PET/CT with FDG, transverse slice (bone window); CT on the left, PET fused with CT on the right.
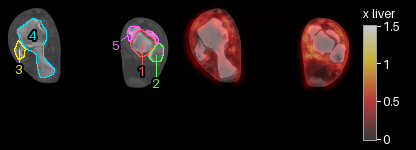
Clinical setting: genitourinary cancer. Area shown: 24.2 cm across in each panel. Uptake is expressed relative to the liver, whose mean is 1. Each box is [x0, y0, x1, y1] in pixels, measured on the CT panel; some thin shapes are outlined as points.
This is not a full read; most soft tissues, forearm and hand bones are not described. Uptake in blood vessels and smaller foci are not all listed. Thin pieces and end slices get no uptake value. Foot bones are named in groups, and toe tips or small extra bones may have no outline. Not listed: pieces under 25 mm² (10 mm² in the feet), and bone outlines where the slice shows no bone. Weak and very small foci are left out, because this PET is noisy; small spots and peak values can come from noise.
Ankle or foot level.
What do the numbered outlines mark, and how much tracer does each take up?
1: left tarsal bones, mean uptake 0.1 times the liver's
2: left fibula, mean uptake 0.2 times the liver's
3: right fibula, mean uptake 0.2 times the liver's
4: right tarsal bones, mean uptake 0.2 times the liver's
5: left tibia